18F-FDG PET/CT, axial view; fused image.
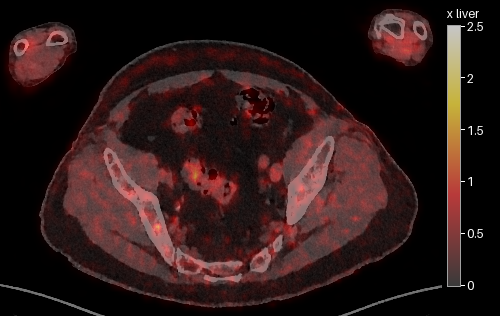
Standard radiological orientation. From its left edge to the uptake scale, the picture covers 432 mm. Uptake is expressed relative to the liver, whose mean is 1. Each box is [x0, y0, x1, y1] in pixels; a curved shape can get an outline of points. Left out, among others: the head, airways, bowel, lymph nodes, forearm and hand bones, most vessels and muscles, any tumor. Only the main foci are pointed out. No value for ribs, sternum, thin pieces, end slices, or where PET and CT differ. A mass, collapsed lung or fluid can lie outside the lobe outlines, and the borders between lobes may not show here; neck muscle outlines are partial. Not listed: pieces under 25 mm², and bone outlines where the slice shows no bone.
Pelvis.
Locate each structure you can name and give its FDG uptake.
The left iliac artery is at [268, 162, 280, 170] and [275, 145, 281, 151]. Right iliac artery: [158, 169, 165, 177]. Left iliac vein: [269, 169, 280, 182]. Right iliac vein at [160, 173, 173, 185]. The left gluteus maximus is at outline 358,215 365,216 366,220 362,231 354,237 293,271 270,274 270,267 312,235, mean uptake 0.3 times the liver's. Right gluteus maximus, outline 84,223 94,224 162,261 173,270 176,279 163,279 118,259 90,239 84,231, mean uptake 0.3 times the liver's. The left gluteus medius is at [304, 144, 380, 231], mean uptake 0.4 times the liver's. Right gluteus medius outline 80,156 88,161 92,182 99,191 142,227 145,232 143,239 133,239 109,226 87,222 70,211 67,205 70,167: mean uptake 0.3 times the liver's. Left gluteus minimus outline 341,141 351,144 345,169 325,200 312,205 331,175 335,150: mean uptake 0.3 times the liver's. Right gluteus minimus, outline 90,150 99,153 109,182 134,207 134,214 101,191 87,157, mean uptake 0.3 times the liver's. Left iliopsoas, [283, 118, 336, 177], mean uptake 0.4 times the liver's. Right iliopsoas, [104, 135, 157, 189], mean uptake 0.3 times the liver's. Left ilium [287, 135, 335, 223] and [273, 238, 281, 251]: mean uptake 0.4 times the liver's. The right ilium is at outline 107,148 117,155 133,180 157,197 164,230 174,249 169,259 164,259 145,231 136,206 113,185 112,175 104,161, mean uptake 0.5 times the liver's. The sacrum is at [175, 251, 241, 282] and [250, 249, 270, 271], mean uptake 0.4 times the liver's.